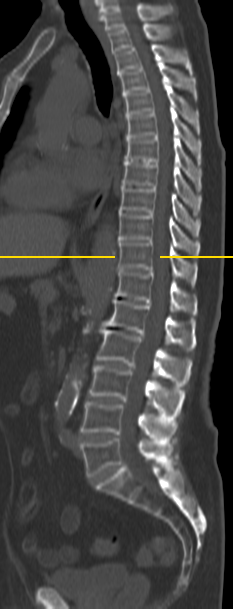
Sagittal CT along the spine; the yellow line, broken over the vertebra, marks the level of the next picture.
Level: T11.
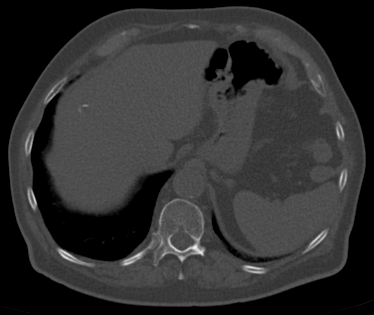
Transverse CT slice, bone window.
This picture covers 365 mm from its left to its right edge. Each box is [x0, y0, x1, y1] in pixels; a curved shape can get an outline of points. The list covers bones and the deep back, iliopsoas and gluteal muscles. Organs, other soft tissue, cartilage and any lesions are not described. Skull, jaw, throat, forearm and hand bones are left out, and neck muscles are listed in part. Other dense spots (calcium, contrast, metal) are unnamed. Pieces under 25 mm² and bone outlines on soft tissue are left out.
The part of T10 is at [179, 271, 183, 278]. The T11 vertebra is at [153, 199, 204, 266]. Left rib 7 at [312, 74, 324, 95]. Left rib 8 at [336, 122, 343, 140]. The left rib 9 is at [339, 170, 346, 192]. Left rib 10: [302, 230, 326, 253]. Left rib 11: [242, 265, 264, 272]. Right rib 7 at [44, 79, 64, 104]. The right rib 8 is at [25, 131, 34, 155]. The right rib 9 is at [28, 188, 37, 210]. Right rib 10 at [58, 248, 94, 266]. Right rib 11 at [122, 239, 156, 265]. Left paraspinal muscles at [187, 259, 240, 286]. Right paraspinal muscles: [118, 261, 175, 283].